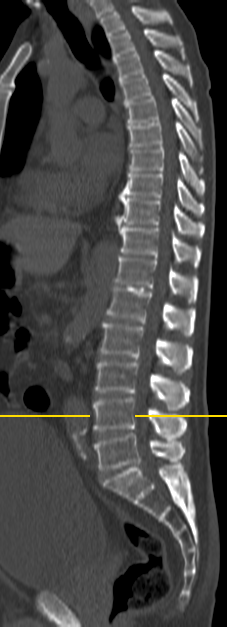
The yellow line on this side view shows where the following axial slice lies.
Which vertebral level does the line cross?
Level: L4.
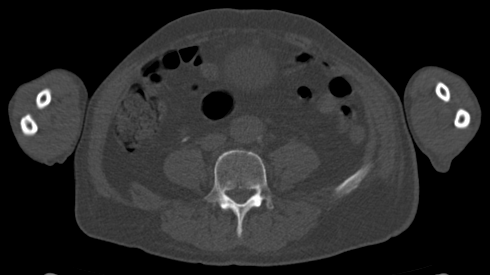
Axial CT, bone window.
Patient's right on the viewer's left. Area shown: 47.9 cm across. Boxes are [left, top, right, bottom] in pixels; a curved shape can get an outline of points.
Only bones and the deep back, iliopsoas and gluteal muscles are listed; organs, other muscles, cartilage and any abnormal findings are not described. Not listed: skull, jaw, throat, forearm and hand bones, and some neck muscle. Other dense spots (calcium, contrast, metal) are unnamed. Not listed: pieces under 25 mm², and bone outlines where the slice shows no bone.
| Structure | Location |
|---|---|
| L4 vertebra | [205, 150, 272, 236] |
| left ilium | outline 368,161 372,166 355,188 340,197 331,194 334,187 343,183 |
| left deep back muscles | [247, 204, 316, 249] |
| right deep back muscles | [164, 207, 235, 249] |
| left psoas | [273, 143, 316, 183] |
| right psoas | [167, 149, 206, 186] |